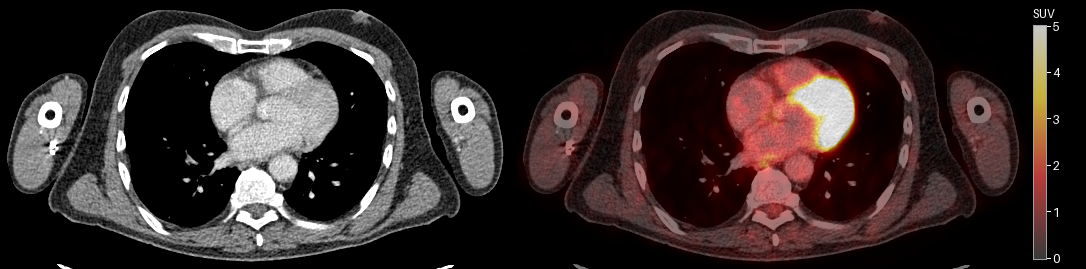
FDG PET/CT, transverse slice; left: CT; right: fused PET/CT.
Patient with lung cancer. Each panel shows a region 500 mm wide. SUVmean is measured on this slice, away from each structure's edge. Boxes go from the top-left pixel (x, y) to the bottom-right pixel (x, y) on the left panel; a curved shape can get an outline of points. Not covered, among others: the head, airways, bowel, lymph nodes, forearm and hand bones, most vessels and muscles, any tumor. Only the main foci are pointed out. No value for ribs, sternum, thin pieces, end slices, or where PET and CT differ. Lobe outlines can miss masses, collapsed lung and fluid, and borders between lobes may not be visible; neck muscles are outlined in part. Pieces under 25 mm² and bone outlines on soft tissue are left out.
Chest.
Left lower lobe (284, 122) to (385, 221): SUVmean 0.4. Right lower lobe (124, 86) to (239, 227): SUVmean 0.3. Right middle lobe (129, 43) to (251, 128): SUVmean 0.2. Left upper lobe (284, 42) to (387, 133): SUVmean 0.3. The myocardium is at outline (309, 77) (331, 80) (340, 96) (339, 121) (330, 135) (316, 145) (306, 145) (301, 139) (319, 131) (328, 121) (331, 115) (328, 92) (315, 87) (294, 102) (275, 99) (284, 89), above SUV 5, the top of the scale. Left atrium (231, 120) to (300, 158): SUVmean 1.4. Right atrium (208, 76) to (254, 131): SUVmean 1.2. Left ventricle, (269, 88) to (330, 138), above SUV 5, the top of the scale. Right ventricle (238, 59) to (311, 98): SUVmean 1.5. Aorta (269, 154) to (297, 181) and (257, 102) to (268, 118): SUVmean 1.4. The left deep back muscles are at (264, 223) to (310, 245), SUVmean 0.7. Right deep back muscles, (211, 225) to (253, 248), SUVmean 0.7. Left humerus, (451, 97) to (474, 123), SUVmean 0.3. Right humerus (38, 101) to (61, 128): SUVmean 0.5. The sternum is at (237, 42) to (270, 52). The vertebrae (parts of two levels) are at (235, 168) to (277, 205) and (237, 214) to (277, 228) and (257, 234) to (262, 244), SUVmean 1.1. Right ribs at (141, 42) to (165, 59) and (118, 88) to (128, 111) and (117, 132) to (125, 151) and (120, 163) to (130, 188) and (231, 200) to (237, 214) and (140, 208) to (168, 233). Left ribs: (352, 49) to (373, 64) and (386, 82) to (394, 101) and (388, 117) to (394, 133) and (383, 145) to (391, 167) and (352, 186) to (376, 218) and (276, 196) to (287, 216) and (298, 221) to (321, 227).